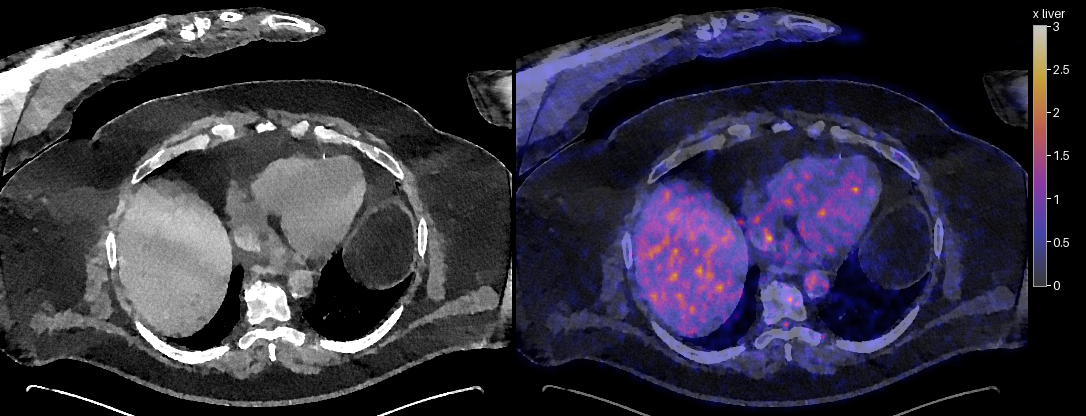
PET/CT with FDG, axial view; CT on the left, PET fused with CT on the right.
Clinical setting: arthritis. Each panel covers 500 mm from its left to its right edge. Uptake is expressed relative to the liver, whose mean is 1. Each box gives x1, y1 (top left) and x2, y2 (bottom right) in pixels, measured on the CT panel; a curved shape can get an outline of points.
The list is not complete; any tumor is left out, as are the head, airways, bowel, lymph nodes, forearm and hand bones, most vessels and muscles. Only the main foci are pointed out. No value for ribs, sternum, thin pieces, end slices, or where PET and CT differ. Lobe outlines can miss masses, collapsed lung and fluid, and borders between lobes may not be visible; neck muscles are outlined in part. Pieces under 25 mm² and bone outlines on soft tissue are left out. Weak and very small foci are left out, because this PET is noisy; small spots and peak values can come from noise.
Lower chest and upper abdomen.
[{"structure": "liver", "location": "x1=116 y1=181 x2=232 y2=336", "uptake": "mean uptake on this slice 1.0 times the whole liver's mean"}, {"structure": "left lower lobe", "location": "x1=304 y1=253 x2=410 y2=339", "uptake": "mean uptake 0.2 times the liver's"}, {"structure": "right lower lobe", "location": "outline 238,267 241,281 234,326 217,343 205,349 190,349 179,344 179,339 198,333 215,318 226,300 232,273", "uptake": "mean uptake 0.3 times the liver's"}, {"structure": "right middle lobe", "location": "x1=156 y1=159 x2=175 y2=169"}, {"structure": "myocardium", "location": "outline 338,157 353,160 364,174 364,204 350,231 336,247 320,255 306,255 284,233 281,212 318,172", "uptake": "mean uptake 0.6 times the liver's"}, {"structure": "right atrium", "location": "x1=226 y1=191 x2=267 y2=236", "uptake": "mean uptake 0.7 times the liver's"}, {"structure": "left ventricle", "location": "x1=294 y1=166 x2=357 y2=244", "uptake": "mean uptake 0.8 times the liver's"}, {"structure": "right ventricle", "location": "x1=251 y1=156 x2=334 y2=213", "uptake": "mean uptake 0.8 times the liver's"}, {"structure": "aorta", "location": "x1=288 y1=268 x2=312 y2=296", "uptake": "mean uptake 1.0 times the liver's"}, {"structure": "inferior vena cava", "location": "x1=236 y1=236 x2=258 y2=250"}, {"structure": "left deep back muscles", "location": "x1=277 y1=340 x2=323 y2=365", "uptake": "mean uptake 0.4 times the liver's"}, {"structure": "right deep back muscles", "location": "x1=221 y1=342 x2=267 y2=368", "uptake": "mean uptake 0.4 times the liver's"}, {"structure": "vertebrae (parts of two levels)", "location": "x1=245 y1=293 x2=289 y2=323 and x1=239 y1=327 x2=303 y2=347 and x1=269 y1=345 x2=275 y2=359", "uptake": "mean uptake 0.5 times the liver's"}, {"structure": "right ribs", "location": "x1=132 y1=155 x2=158 y2=182 and x1=106 y1=234 x2=116 y2=268 and outline 137,323 161,342 186,353 202,353 236,342 214,358 191,364 154,347 141,335"}, {"structure": "left ribs", "location": "outline 374,146 396,162 402,172 402,178 398,178 387,167 368,155 370,148 and x1=418 y1=219 x2=427 y2=256 and outline 401,306 399,316 387,332 359,350 338,352 321,345 321,340 348,343 364,339 384,325"}]